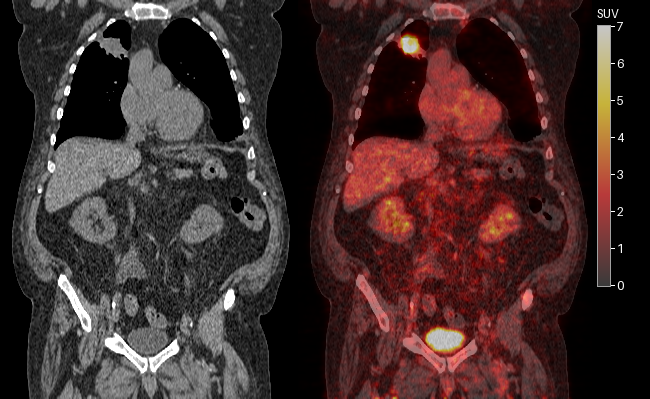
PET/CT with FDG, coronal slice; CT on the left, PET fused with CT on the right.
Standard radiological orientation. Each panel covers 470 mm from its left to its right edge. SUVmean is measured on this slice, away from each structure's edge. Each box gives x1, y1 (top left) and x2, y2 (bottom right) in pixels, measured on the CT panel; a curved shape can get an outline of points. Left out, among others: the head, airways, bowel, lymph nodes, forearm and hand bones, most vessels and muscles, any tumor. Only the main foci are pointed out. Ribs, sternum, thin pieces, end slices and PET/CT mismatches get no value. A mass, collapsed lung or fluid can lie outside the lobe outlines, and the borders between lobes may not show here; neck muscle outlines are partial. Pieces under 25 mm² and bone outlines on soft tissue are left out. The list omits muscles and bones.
The plane lies in the middle of the trunk.
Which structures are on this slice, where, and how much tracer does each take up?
Urinary bladder, x1=127 y1=328 x2=166 y2=353, peak above SUV 7, the top of the scale. The left kidney is at x1=180 y1=204 x2=222 y2=243, SUVmean 2.7. Right kidney x1=70 y1=197 x2=115 y2=243: SUVmean 2.3. Liver x1=45 y1=139 x2=140 y2=213 and x1=166 y1=146 x2=184 y2=149: SUVmean 2.3. The right lower lobe is at x1=54 y1=107 x2=124 y2=149, SUVmean 0.2. Right middle lobe x1=66 y1=75 x2=125 y2=123: SUVmean 0.4. Left upper lobe x1=159 y1=19 x2=242 y2=139: SUVmean 0.4. Right upper lobe x1=74 y1=43 x2=127 y2=78 and x1=103 y1=21 x2=130 y2=48: SUVmean 0.5. Pancreas, x1=173 y1=169 x2=193 y2=179 and x1=140 y1=185 x2=146 y2=192, SUVmean 1.6. The stomach is at x1=177 y1=146 x2=208 y2=162, SUVmean 1.6. Myocardium, outline 168,88 190,90 200,99 204,107 204,121 192,138 166,139 162,138 157,130 154,105 161,112 163,128 169,133 176,133 177,135 188,133 199,117 199,111 189,96 166,96 163,92, SUVmean 1.9. Right atrium x1=119 y1=82 x2=154 y2=130: SUVmean 2.0. Left ventricle, x1=154 y1=94 x2=198 y2=134, SUVmean 2.4. Aorta, x1=128 y1=49 x2=154 y2=98, SUVmean 1.7. Left external iliac artery at x1=182 y1=315 x2=191 y2=325. Right iliac artery at x1=112 y1=292 x2=120 y2=306. Left external iliac or femoral vein: x1=180 y1=320 x2=189 y2=336. The right iliac vein is at x1=112 y1=305 x2=119 y2=321. Inferior vena cava x1=126 y1=127 x2=144 y2=151 and x1=127 y1=197 x2=134 y2=222: SUVmean 1.6. Portal and splenic vein: x1=171 y1=176 x2=175 y2=179. Pulmonary artery x1=152 y1=64 x2=171 y2=87: SUVmean 1.8.
On PET there is increased uptake at x1=193 y1=227 x2=196 y2=231, x1=202 y1=217 x2=203 y2=220 and x1=209 y1=214 x2=213 y2=218, in or next to the left kidney (highest among them: peak SUV 4.7 in this picture). On PET there is increased uptake at x1=88 y1=200 x2=92 y2=203, x1=96 y1=223 x2=99 y2=224 and x1=106 y1=223 x2=110 y2=226, in or next to the right kidney (highest among them: peak SUV 4.9 in this picture).
Focal uptake in the right lung field, in or next to the right upper lobe, at x1=101 y1=34 x2=121 y2=53: peak above SUV 7, the top of the scale.